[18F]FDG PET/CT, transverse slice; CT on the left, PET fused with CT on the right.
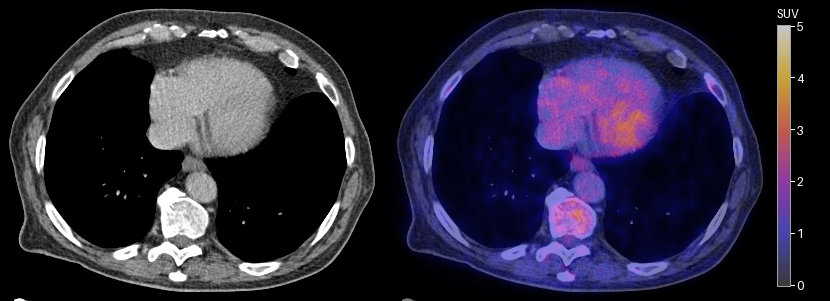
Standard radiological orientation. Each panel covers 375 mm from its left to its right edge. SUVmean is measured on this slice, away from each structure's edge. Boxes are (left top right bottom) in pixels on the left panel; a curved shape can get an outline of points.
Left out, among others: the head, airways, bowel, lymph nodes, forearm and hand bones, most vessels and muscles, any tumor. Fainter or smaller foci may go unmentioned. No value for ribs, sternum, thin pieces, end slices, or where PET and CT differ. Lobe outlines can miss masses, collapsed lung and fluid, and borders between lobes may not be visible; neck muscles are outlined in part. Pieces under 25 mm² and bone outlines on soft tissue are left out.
The slice passes through the chest.
Outlined structures:
Left lower lobe: (209 93 345 261); SUVmean about 0.3
Right lower lobe: (45 63 181 246); SUVmean about 0.3
Right middle lobe: (84 51 140 70)
Myocardium: (201 87 278 153); SUVmean about 2.0
Right atrium: (149 75 193 143); SUVmean about 1.7
Left ventricle: (222 102 261 135)
Right ventricle: (179 59 271 115); SUVmean about 1.6
Aorta: (185 173 217 203); SUVmean about 1.4
Inferior vena cava: outline 152,124 155,124 157,135 165,144 175,145 179,142 180,144 174,149 158,149 153,146 149,140 149,128
Left deep back muscles: (185 259 234 280); SUVmean about 0.9
Right deep back muscles: (127 256 172 275); SUVmean about 0.9
Sternum: (202 30 224 36)
Vertebrae (parts of two levels): (159 188 206 238) and (149 242 201 264) and (170 271 184 280); SUVmean about 1.9
Right ribs: (52 71 72 100) and (36 136 44 172) and outline 48,204 54,207 71,230 72,237 81,246 65,237 53,223 47,212 and (115 245 137 258)
Left ribs: (316 74 338 106) and (346 138 354 164) and (312 204 338 244) and (239 262 278 274)